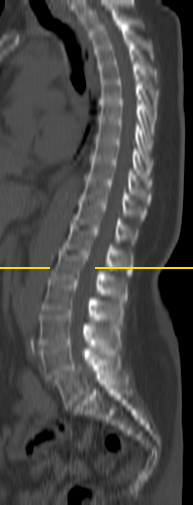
The yellow line on this side view shows where the following axial slice lies.
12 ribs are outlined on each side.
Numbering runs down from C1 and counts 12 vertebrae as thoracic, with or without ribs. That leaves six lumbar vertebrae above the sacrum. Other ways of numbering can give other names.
The line crosses the L2 vertebral body.
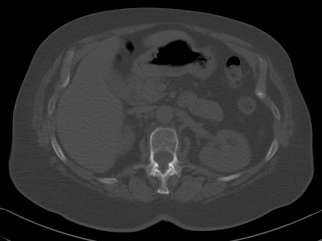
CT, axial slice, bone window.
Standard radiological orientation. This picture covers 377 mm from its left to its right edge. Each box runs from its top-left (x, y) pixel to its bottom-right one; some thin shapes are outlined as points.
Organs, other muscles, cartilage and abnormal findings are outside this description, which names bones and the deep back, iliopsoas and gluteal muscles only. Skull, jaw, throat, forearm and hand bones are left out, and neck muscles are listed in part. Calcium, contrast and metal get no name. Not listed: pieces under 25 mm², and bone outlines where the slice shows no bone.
Labeled structures:
Part of L1: (152, 167) to (173, 193)
L2: (136, 127) to (183, 175)
Left rib 10: (272, 105) to (279, 118)
Left rib 11: (266, 140) to (277, 160)
Left rib 12: (219, 173) to (239, 180)
Right rib 10: (48, 98) to (54, 112)
Right rib 11: (51, 139) to (65, 161)
Right rib 12: (98, 178) to (116, 183)
Left paraspinal muscles: (170, 172) to (215, 200)
Right paraspinal muscles: (112, 176) to (155, 200)
Left psoas muscle: (183, 139) to (188, 155)
Right psoas muscle: (140, 141) to (145, 157)